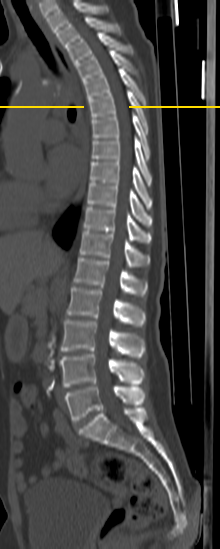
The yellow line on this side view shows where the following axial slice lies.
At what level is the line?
Level: T6.
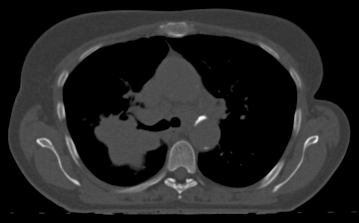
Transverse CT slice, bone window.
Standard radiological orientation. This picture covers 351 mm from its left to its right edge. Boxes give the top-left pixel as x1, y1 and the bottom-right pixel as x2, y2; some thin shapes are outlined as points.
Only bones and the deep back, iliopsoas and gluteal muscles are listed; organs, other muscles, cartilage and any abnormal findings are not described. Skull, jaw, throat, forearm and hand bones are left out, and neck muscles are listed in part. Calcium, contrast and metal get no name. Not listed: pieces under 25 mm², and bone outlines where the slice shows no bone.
The T6 vertebra is at x1=167 y1=141 x2=194 y2=172 and x1=164 y1=179 x2=196 y2=192. The left 3rd rib is at x1=260 y1=42 x2=279 y2=58. Left 4th rib at x1=291 y1=69 x2=300 y2=88. Left 5th rib: x1=294 y1=110 x2=300 y2=135. Left 6th rib: x1=258 y1=162 x2=282 y2=188. Right 3rd rib: x1=80 y1=46 x2=100 y2=60. Right 4th rib at x1=58 y1=72 x2=66 y2=86. The right 5th rib is at x1=57 y1=102 x2=65 y2=120. The right 6th rib is at x1=66 y1=136 x2=79 y2=166. Right 7th rib: x1=121 y1=168 x2=166 y2=191. The sternum is at x1=161 y1=22 x2=190 y2=36. Left scapula: outline 312,135 316,135 318,140 305,149 302,162 297,170 274,191 274,187 283,181 296,167 302,155 304,142. The right scapula is at x1=36 y1=137 x2=79 y2=184. Left deep back muscles at x1=184 y1=187 x2=214 y2=202. Right deep back muscles at x1=146 y1=186 x2=174 y2=200.